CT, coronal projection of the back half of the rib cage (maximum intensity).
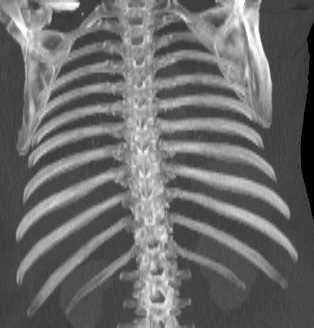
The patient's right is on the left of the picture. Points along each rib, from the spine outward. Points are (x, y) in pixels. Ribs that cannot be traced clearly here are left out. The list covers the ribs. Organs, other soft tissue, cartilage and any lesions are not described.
Right 1st rib: (107, 13) (86, 21)
Right 2nd rib: (107, 27) (86, 32)
Right 3rd rib: (109, 47) (88, 49) (68, 60)
Right 4th rib: (110, 67) (89, 69) (69, 78)
Right 5th rib: (111, 87) (90, 89) (69, 97)
Right 6th rib: (111, 108) (90, 109) (69, 116)
Right 7th rib: (112, 130) (91, 131) (71, 137)
Right 8th rib: (114, 151) (93, 155) (73, 162)
Right 9th rib: (116, 174) (96, 181) (76, 192)
Right 10th rib: (119, 198) (99, 209) (80, 221)
Right 11th rib: (122, 223) (103, 236) (84, 251)
Right 12th rib: (126, 257) (107, 272) (86, 287)
Left 1st rib: (165, 10) (185, 11)
Left 2nd rib: (165, 20)
Left 3rd rib: (166, 40) (187, 36)
Left 4th rib: (168, 59) (188, 54) (210, 58)
Left 5th rib: (169, 83) (190, 79) (211, 80)
Left 6th rib: (169, 103) (190, 100) (211, 100)
Left 7th rib: (170, 127) (191, 123) (212, 125)
Left 8th rib: (172, 148) (193, 148) (214, 151)
Left 9th rib: (174, 170) (195, 173) (216, 180)
Left 10th rib: (176, 192) (198, 198) (220, 207)
Left 11th rib: (179, 219) (202, 228) (223, 238)
Left 12th rib: (184, 252) (206, 260) (227, 272)